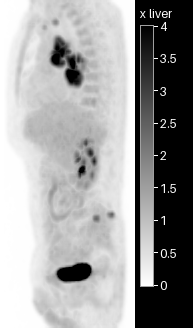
MIP of an FDG PET scan, seen from the left side, shoulders to thighs, in inverted gray scale.
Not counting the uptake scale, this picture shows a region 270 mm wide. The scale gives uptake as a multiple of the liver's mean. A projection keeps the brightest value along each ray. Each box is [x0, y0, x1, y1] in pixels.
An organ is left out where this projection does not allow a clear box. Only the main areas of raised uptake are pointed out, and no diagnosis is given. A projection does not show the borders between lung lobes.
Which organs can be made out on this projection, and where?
Visible uptake, head to foot:
- Heart: [22, 69, 76, 115]; peak uptake 1.0 times the liver's mean
- Liver: [22, 97, 108, 178]; projected value about 1.1 x the liver's mean
- Urinary bladder: [51, 262, 95, 283]; peak above 4 times the liver's mean, the top of the scale
- Kidney region: [68, 132, 103, 193]; peak above 4 times the liver's mean, the top of the scale
Increased uptake at the level of the chest covers [63, 52, 88, 88] (peak above 4 times the liver's mean, the top of the scale). Increased uptake at the level of the chest covers [48, 34, 76, 69] (peak above 4 times the liver's mean, the top of the scale). A focus of increased uptake lies at the level of the chest, at [52, 19, 59, 25]; peak uptake 1.9 times the liver's mean.